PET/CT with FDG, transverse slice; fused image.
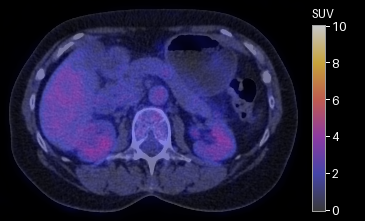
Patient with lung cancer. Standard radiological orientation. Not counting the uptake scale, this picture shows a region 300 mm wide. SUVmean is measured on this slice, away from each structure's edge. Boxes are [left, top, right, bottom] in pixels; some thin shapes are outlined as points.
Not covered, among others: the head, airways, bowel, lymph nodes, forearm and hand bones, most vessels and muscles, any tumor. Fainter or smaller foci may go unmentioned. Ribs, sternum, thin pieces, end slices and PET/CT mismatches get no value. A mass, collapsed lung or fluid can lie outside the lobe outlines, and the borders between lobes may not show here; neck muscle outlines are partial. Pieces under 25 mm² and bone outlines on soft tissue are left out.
Abdomen.
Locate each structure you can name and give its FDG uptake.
Gallbladder [81, 39, 104, 68]: SUVmean about 1.4. Left kidney, [193, 119, 235, 159], SUVmean about 2.9. The right kidney is at [77, 120, 115, 161], SUVmean about 3.1. Liver, [39, 48, 98, 150], SUVmean about 2.6. Pancreas, outline 142,57 156,57 166,63 201,100 201,105 196,107 182,101 167,80 155,72 140,77 138,95 123,104 117,102 111,88 130,63, SUVmean about 1.9. The stomach is at [165, 34, 235, 96] and [116, 48, 124, 56], SUVmean about 0.9. Aorta [148, 85, 167, 104]: SUVmean about 2.6. Inferior vena cava at [125, 97, 138, 105]. Left deep back muscles, [157, 162, 221, 192], SUVmean about 1.0. Right deep back muscles [79, 163, 147, 193]: SUVmean about 0.9. Left psoas at [174, 117, 184, 147]. Right psoas at [116, 123, 126, 145]. Vertebra, outline 150,106 166,114 170,147 189,161 159,158 155,160 151,173 144,158 111,156 124,153 130,147 134,114, SUVmean about 2.3. Right ribs: [36, 69, 43, 78] and [30, 94, 35, 107] and [37, 131, 46, 150]. The left ribs are at [264, 71, 269, 81] and [268, 96, 273, 107] and [261, 128, 269, 144].